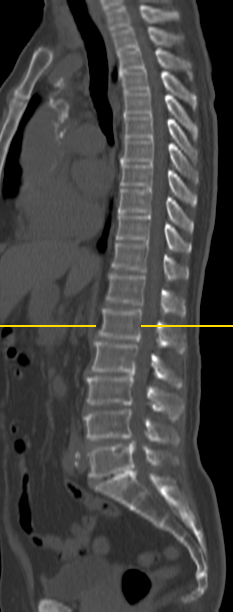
Sagittal CT along the spine; the yellow line, broken over the vertebra, marks the level of the next picture.
Level: L1.
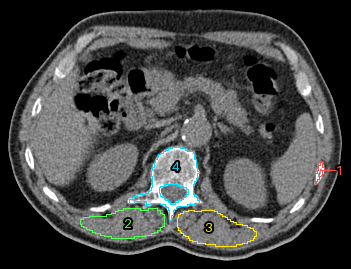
Axial CT, soft-tissue window.
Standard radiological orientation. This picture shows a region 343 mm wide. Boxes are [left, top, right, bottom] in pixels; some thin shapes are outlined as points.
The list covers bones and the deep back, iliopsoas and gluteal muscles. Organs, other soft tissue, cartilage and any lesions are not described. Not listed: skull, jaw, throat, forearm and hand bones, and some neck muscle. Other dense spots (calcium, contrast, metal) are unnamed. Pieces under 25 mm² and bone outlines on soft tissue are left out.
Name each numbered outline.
1: left 10th rib
2: right deep back muscles
3: left deep back muscles
4: L1 vertebra
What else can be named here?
Left 8th rib: [303, 87, 310, 93]
Left 9th rib: [317, 114, 322, 132]
Left 11th rib: [291, 199, 304, 212]
Left 12th rib: [252, 217, 273, 221]
Right 9th rib: [32, 97, 40, 113]
Right 10th rib: [26, 147, 33, 167]
Right 11th rib: [43, 187, 57, 199]
Right 12th rib: [91, 205, 108, 210]
Left psoas: [203, 177, 210, 192]
Right psoas: [140, 177, 144, 184]